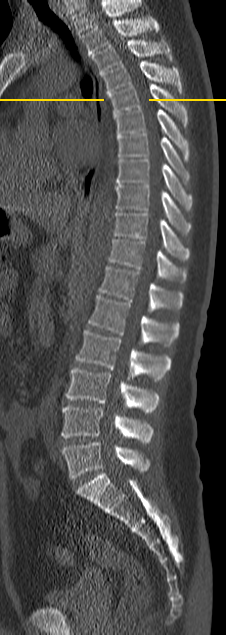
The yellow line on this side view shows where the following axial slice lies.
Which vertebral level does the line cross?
Level: T5.
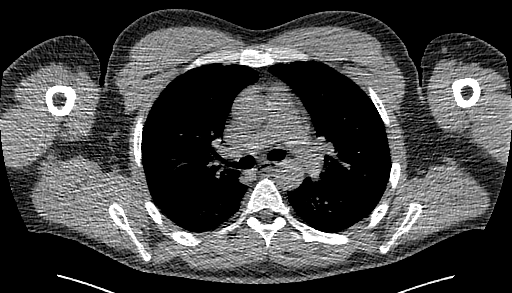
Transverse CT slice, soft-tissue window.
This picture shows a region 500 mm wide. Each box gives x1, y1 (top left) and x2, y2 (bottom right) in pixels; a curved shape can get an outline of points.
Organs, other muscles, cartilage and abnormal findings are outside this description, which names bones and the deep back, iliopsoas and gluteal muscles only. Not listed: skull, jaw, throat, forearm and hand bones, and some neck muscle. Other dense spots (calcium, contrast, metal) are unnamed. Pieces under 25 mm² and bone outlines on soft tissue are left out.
T5 vertebra: x1=248 y1=179 x2=285 y2=212 and outline 248,219 261,226 271,226 278,221 285,223 271,235 268,245 266,245 263,235 248,225. Part of T6 at x1=292 y1=232 x2=299 y2=237 and x1=275 y1=218 x2=282 y2=222. Left 3rd rib at x1=369 y1=89 x2=388 y2=120. Left 4th rib: x1=391 y1=162 x2=399 y2=186. The left 5th rib is at x1=371 y1=204 x2=387 y2=225. Left 6th rib: outline 285,208 295,221 323,233 344,235 347,242 306,240 302,232 285,216. Right 3rd rib: x1=134 y1=118 x2=142 y2=161. The right 4th rib is at x1=144 y1=201 x2=160 y2=222. Right 5th rib: x1=172 y1=232 x2=197 y2=245. Right 6th rib: x1=218 y1=224 x2=236 y2=236. The sternum is at x1=240 y1=47 x2=273 y2=66. Left humerus: x1=452 y1=78 x2=480 y2=107. Right humerus at x1=45 y1=85 x2=75 y2=115. Left scapula at outline 412,203 417,203 421,207 418,216 386,251 382,251 381,246 392,238. Right scapula at outline 114,203 122,209 129,227 149,255 149,259 143,257 131,236 111,217 109,207. Left deep back muscles at x1=272 y1=230 x2=311 y2=257. Right deep back muscles: x1=221 y1=230 x2=262 y2=258.